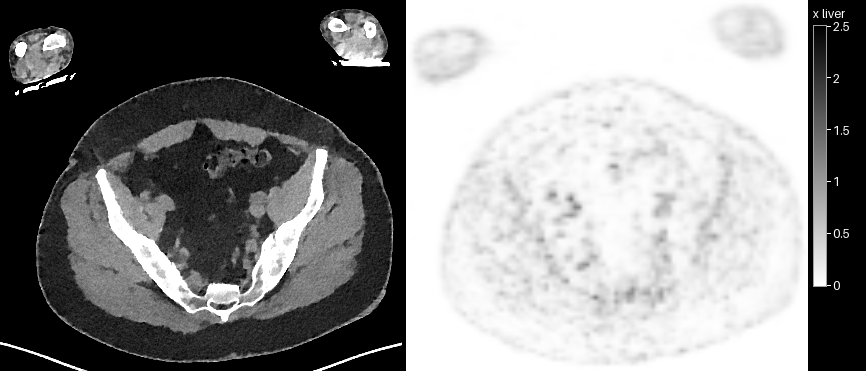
PET/CT with FDG, transverse slice; CT on the left, PET in inverted gray scale on the right.
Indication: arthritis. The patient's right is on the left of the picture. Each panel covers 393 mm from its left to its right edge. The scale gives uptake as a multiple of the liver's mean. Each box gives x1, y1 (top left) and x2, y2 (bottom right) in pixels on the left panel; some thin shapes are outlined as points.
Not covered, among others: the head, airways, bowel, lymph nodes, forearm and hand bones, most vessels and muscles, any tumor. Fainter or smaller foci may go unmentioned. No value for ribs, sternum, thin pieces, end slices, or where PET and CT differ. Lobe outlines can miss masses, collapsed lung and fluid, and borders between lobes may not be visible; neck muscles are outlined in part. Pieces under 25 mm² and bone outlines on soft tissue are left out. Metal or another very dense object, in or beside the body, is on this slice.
The slice passes through the pelvis.
On this slice:
Left iliac artery: x1=256 y1=191 x2=264 y2=197
Right iliac artery: x1=142 y1=191 x2=149 y2=197
Left iliac vein: x1=250 y1=197 x2=264 y2=216; about 0.6 x liver
Right iliac vein: x1=158 y1=195 x2=174 y2=210
Right paraspinal muscles: x1=201 y1=312 x2=215 y2=319
Left gluteus maximus: outline 353,241 357,243 354,267 343,281 286,310 265,313 265,303 286,288 302,269; about 0.2 x liver
Right gluteus maximus: x1=71 y1=257 x2=186 y2=328; about 0.2 x liver
Left gluteus medius: outline 344,166 351,166 358,175 360,222 348,236 299,262 305,241 313,229 335,210 341,199 341,169; about 0.2 x liver
Right gluteus medius: outline 78,185 84,191 90,222 101,239 140,269 140,277 127,276 85,259 73,250 68,237 64,198 71,186; about 0.2 x liver
Left gluteus minimus: x1=310 y1=158 x2=340 y2=225; about 0.2 x liver
Right gluteus minimus: outline 91,181 97,186 110,230 129,249 129,254 110,244 95,224 87,196 87,185; about 0.2 x liver
Left iliopsoas muscle: x1=264 y1=154 x2=317 y2=222; about 0.2 x liver
Right iliopsoas muscle: x1=111 y1=180 x2=163 y2=236; about 0.2 x liver
Left iliac bone: outline 319,148 327,153 322,168 321,206 301,231 298,246 284,275 269,289 266,273 272,240 280,225 293,219 308,201; about 0.3 x liver
Right iliac bone: outline 99,170 104,171 122,216 137,233 152,240 169,263 173,282 170,295 160,289 133,251 114,233 97,181; about 0.4 x liver
Sacrum: outline 269,237 271,247 265,273 268,289 255,304 237,308 223,322 218,315 207,310 188,313 171,298 174,282 171,265 182,284 196,296 204,296 211,286 235,286 240,294 247,293 254,282 263,245; about 0.5 x liver